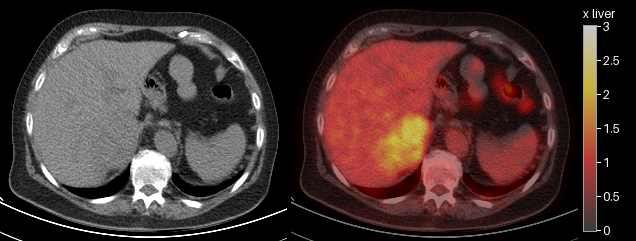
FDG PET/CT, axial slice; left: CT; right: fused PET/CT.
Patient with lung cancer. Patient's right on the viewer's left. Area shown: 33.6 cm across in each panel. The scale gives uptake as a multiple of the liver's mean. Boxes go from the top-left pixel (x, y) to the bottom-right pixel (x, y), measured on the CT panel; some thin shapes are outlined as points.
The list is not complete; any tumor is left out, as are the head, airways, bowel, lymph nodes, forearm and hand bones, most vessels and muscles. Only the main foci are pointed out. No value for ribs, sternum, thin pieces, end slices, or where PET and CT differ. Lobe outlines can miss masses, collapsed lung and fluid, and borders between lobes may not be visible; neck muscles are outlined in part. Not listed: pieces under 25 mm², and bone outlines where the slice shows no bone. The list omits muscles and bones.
Level of the lung bases and upper abdomen.
[{"structure": "liver", "location": "(34, 40) to (173, 186) and (113, 161) to (128, 168)", "uptake": "here 1.0 times the whole liver's mean"}, {"structure": "left lower lobe", "location": "outline (173, 173) (185, 183) (202, 187) (219, 186) (240, 174) (223, 189) (198, 196) (187, 194) (180, 189) (173, 180)"}, {"structure": "right lower lobe", "location": "(95, 183) to (119, 192) and (77, 190) to (90, 192) and (120, 172) to (128, 177)"}, {"structure": "spleen", "location": "(185, 124) to (246, 181)", "uptake": "mean uptake 0.7 times the liver's"}, {"structure": "stomach", "location": "(143, 76) to (167, 105)", "uptake": "mean uptake 0.6 times the liver's"}, {"structure": "aorta", "location": "(153, 129) to (177, 157)", "uptake": "mean uptake 0.8 times the liver's"}]
There is a focus of increased uptake in the lower chest or upper abdomen, right of the midline (peak uptake 2.3 times the liver's mean), at (111, 119) to (132, 145). Focal uptake in the lower chest or upper abdomen, right of the midline, at (98, 135) to (108, 144): peak uptake 2.3 times the liver's mean.